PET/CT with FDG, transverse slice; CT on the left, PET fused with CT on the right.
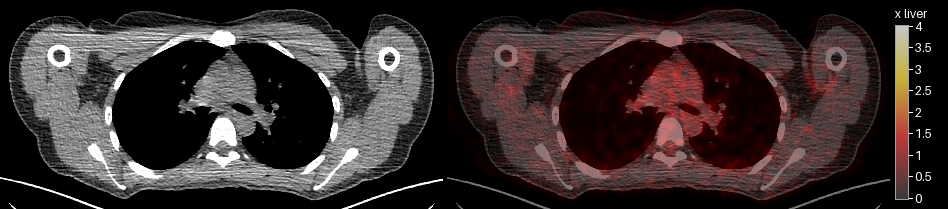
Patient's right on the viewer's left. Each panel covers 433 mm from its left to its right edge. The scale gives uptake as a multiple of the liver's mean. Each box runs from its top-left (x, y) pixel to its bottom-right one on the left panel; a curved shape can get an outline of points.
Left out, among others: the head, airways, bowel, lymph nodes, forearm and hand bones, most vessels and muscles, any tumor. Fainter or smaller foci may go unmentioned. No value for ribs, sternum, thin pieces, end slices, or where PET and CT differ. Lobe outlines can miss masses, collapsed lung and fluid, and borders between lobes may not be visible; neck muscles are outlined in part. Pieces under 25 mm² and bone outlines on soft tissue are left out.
Thoracic level.
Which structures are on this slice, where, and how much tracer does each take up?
[{"structure": "left lower lobe", "location": "(242, 124) to (326, 169)", "uptake": "mean uptake 0.3 times the liver's"}, {"structure": "right lower lobe", "location": "(124, 113) to (215, 169)", "uptake": "mean uptake 0.3 times the liver's"}, {"structure": "left upper lobe", "location": "(233, 44) to (333, 140)", "uptake": "mean uptake 0.2 times the liver's"}, {"structure": "right upper lobe", "location": "(112, 41) to (224, 146)", "uptake": "mean uptake 0.2 times the liver's"}, {"structure": "aorta", "location": "(207, 64) to (230, 87) and (236, 116) to (255, 135)", "uptake": "mean uptake 0.8 times the liver's"}, {"structure": "pulmonary artery", "location": "(203, 68) to (253, 104) and (257, 113) to (274, 124)", "uptake": "mean uptake 0.8 times the liver's"}, {"structure": "left deep back muscles", "location": "(227, 162) to (259, 179)", "uptake": "mean uptake 0.3 times the liver's"}, {"structure": "right deep back muscles", "location": "(189, 162) to (219, 178)", "uptake": "mean uptake 0.3 times the liver's"}, {"structure": "left humerus", "location": "(378, 47) to (399, 70)", "uptake": "mean uptake 0.2 times the liver's"}, {"structure": "right humerus", "location": "(47, 44) to (70, 66)", "uptake": "mean uptake 0.3 times the liver's"}, {"structure": "left scapula", "location": "(315, 148) to (357, 188)"}, {"structure": "right scapula", "location": "(89, 144) to (124, 188)"}, {"structure": "sternum", "location": "(208, 31) to (234, 46)"}, {"structure": "vertebra", "location": "(210, 119) to (236, 145) and (206, 154) to (239, 165)", "uptake": "mean uptake 0.8 times the liver's"}, {"structure": "right ribs", "location": "(154, 40) to (176, 55) and (115, 74) to (123, 88) and (106, 108) to (111, 124) and (110, 133) to (119, 150) and (130, 163) to (165, 178)"}, {"structure": "left ribs", "location": "(270, 43) to (293, 58) and (318, 73) to (330, 85) and (332, 97) to (339, 110) and (331, 123) to (336, 141) and (301, 156) to (323, 173)"}]